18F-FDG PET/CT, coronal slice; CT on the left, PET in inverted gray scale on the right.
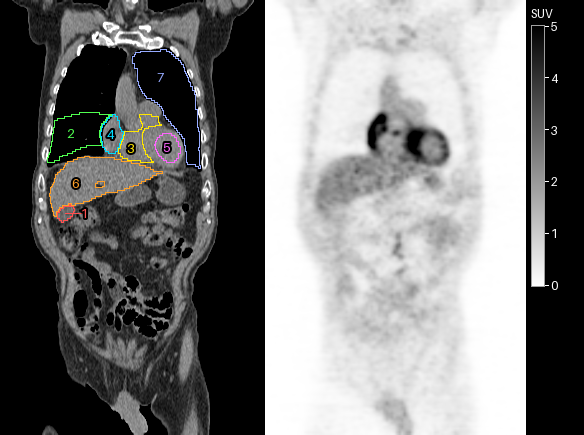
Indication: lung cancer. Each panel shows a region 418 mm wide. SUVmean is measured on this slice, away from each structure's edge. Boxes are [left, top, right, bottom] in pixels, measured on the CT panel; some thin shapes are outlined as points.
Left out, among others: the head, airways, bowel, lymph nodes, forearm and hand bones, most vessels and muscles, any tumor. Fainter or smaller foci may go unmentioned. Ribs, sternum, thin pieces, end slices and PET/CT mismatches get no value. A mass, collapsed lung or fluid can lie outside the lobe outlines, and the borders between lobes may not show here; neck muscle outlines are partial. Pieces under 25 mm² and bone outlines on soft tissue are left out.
The plane lies in the front part of the trunk.
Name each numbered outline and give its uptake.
1: gallbladder, SUVmean 1.6, below the liver
2: right middle lobe, SUVmean 0.3, well below the liver
3: right ventricle, SUVmean 2.3, similar to the liver
4: right atrium, SUVmean 4.4, well above the liver
5: left ventricle, SUVmean 2.4, similar to the liver
6: liver, SUVmean 2.2
7: left upper lobe, SUVmean 0.3, well below the liver
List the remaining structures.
Right lower lobe: outline 87,146 101,146 103,151 101,153 83,153 82,155 71,156 70,158 60,160 60,157 72,154 76,150 86,148
Right upper lobe: [54, 45, 125, 119]; SUVmean 0.3, well below the liver
Stomach: [156, 174, 185, 203] and [115, 184, 150, 205]; SUVmean 1.2, below the liver
Myocardium: [143, 126, 184, 166]; above SUV 5, the top of the scale
Aorta: [115, 75, 136, 126]; SUVmean 1.8, below the liver
Pulmonary artery: [138, 99, 160, 115]; SUVmean 1.5, below the liver
Left clavicle: [139, 24, 149, 33]
Right clavicle: [103, 22, 118, 35]; SUVmean 0.9
Sternum: [111, 30, 145, 46]
Right ribs: [92, 32, 101, 44] and [77, 45, 82, 55] and [61, 67, 66, 76] and [54, 84, 58, 93] and [50, 105, 54, 113] and [46, 126, 51, 136] and [43, 146, 47, 158] and [38, 174, 44, 188]
Left ribs: [152, 37, 162, 48] and [170, 47, 178, 55] and [187, 69, 192, 78] and [195, 88, 198, 96] and [198, 109, 201, 119] and [201, 131, 205, 141] and [201, 154, 206, 168] and [203, 180, 209, 194]